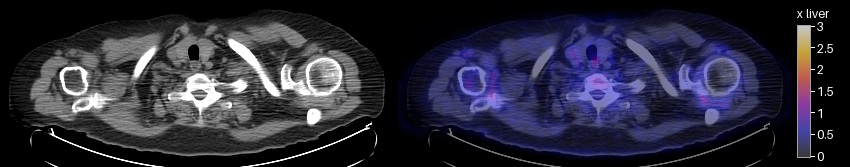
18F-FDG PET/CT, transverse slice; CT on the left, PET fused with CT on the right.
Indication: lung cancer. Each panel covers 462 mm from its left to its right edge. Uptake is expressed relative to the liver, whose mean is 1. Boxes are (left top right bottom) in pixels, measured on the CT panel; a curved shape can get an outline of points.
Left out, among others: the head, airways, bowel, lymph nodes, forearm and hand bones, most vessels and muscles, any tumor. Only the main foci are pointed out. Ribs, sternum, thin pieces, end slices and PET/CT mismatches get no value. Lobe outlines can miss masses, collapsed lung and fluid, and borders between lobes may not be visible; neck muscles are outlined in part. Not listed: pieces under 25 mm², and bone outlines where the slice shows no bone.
The slice passes through the thoracic inlet.
Anatomy and uptake:
Left lobe of the thyroid: (195 39 213 61)
Right lobe of the thyroid: (175 38 194 60)
Left paraspinal muscles: (205 104 229 124); about 0.4 x liver
Right paraspinal muscles: (169 101 194 121); about 0.3 x liver
Left clavicle: outline 232,41 251,53 268,80 283,93 274,95 266,88 257,71 233,48
Right clavicle: (93 94 105 107) and (137 51 152 70)
Left humerus: (304 57 341 96); about 0.2 x liver
Right humerus: (60 66 87 97); about 0.6 x liver
Left scapula: (282 68 310 95) and (307 108 321 123)
Right scapula: (73 91 93 111); about 0.6 x liver
Vertebrae (parts of three levels): (187 74 205 85) and outline 206,78 221,95 200,114 191,99 168,98 171,92 185,92 188,86 205,83 and (222 102 231 107)
Left rib: (231 80 246 92)